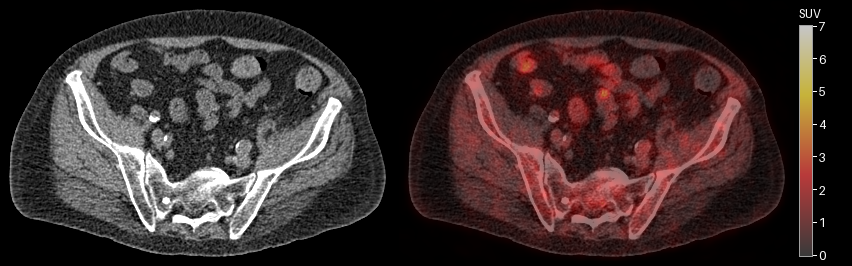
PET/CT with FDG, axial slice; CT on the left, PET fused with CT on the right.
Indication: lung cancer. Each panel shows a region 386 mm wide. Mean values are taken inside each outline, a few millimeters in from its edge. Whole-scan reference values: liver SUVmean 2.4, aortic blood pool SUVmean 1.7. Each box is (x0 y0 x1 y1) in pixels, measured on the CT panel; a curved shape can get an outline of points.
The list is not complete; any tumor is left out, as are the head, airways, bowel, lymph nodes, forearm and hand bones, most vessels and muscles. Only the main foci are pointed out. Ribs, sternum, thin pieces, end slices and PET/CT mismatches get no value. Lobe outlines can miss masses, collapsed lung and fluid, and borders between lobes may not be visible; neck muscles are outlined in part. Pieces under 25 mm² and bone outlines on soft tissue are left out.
The slice passes through the pelvis.
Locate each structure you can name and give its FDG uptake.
| Structure | Location | Uptake |
|---|---|---|
| left iliac artery | (236 139 251 151) | - |
| right iliac artery | (150 110 159 121) | - |
| left iliac vein | (235 152 251 168) | - |
| right iliac vein | (150 128 162 143) | - |
| left deep back muscles | (200 224 225 238) | SUVmean 0.8 |
| right deep back muscles | (160 221 188 237) | SUVmean 0.9 |
| left gluteus maximus | outline 306,193 316,193 316,197 305,211 266,234 252,235 256,224 270,210 | SUVmean 0.5 |
| right gluteus maximus | (53 173 137 232) | SUVmean 0.7 |
| left gluteus medius | outline 343,128 348,130 351,140 348,166 342,174 266,204 267,196 281,179 307,165 319,164 336,152 | SUVmean 0.8 |
| right gluteus medius | (50 102 122 189) | SUVmean 1.0 |
| left gluteus minimus | outline 335,124 339,125 339,134 334,149 316,163 303,164 323,149 | - |
| right gluteus minimus | outline 66,92 71,93 74,99 78,121 105,148 108,152 106,154 73,132 67,117 | SUVmean 1.0 |
| left iliopsoas | (256 105 323 168) | SUVmean 1.2 |
| right iliopsoas | (89 88 146 144) | SUVmean 0.7 |
| left ilium | outline 329,98 337,99 340,107 329,125 322,149 306,160 287,166 269,185 242,234 237,238 230,237 230,222 253,188 255,176 261,170 274,169 300,151 320,123 | SUVmean 1.5 |
| right ilium | outline 75,70 80,72 95,120 103,131 121,144 142,150 143,188 151,205 149,217 154,218 152,231 136,211 115,153 96,140 79,120 75,95 66,81 67,75 | SUVmean 1.6 |
| sacrum | (146 158 254 231) | SUVmean 1.4 |